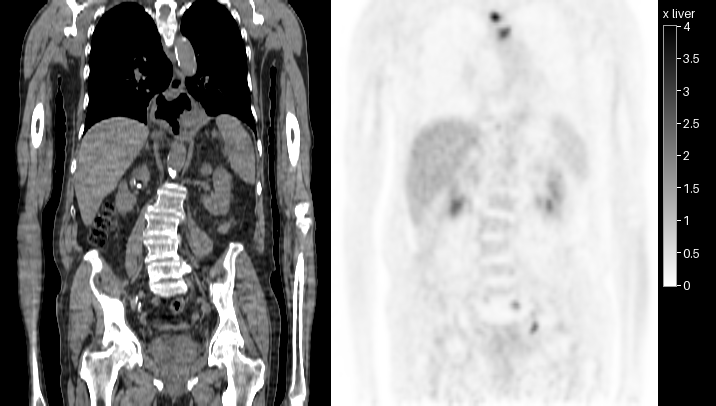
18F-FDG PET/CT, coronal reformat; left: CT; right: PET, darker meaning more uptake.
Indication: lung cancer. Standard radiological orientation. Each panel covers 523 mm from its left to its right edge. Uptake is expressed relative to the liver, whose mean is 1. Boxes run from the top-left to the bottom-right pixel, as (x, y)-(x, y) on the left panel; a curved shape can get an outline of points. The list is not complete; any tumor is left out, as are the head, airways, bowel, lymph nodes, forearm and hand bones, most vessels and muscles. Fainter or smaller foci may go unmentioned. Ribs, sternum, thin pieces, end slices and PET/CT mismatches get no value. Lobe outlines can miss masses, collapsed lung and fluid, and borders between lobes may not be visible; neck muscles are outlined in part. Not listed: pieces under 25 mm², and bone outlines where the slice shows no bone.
The plane lies in the middle of the trunk.
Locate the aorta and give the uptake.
At (176, 37)-(196, 77) and (166, 144)-(185, 174); about 0.6 x liver.
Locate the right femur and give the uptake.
At (81, 337)-(135, 405); about 0.4 x liver.
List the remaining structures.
Right psoas muscle: (125, 209)-(143, 277); about 0.3 x liver
Left gluteus medius: (237, 253)-(267, 355); about 0.3 x liver
Right iliopsoas muscle: (99, 269)-(124, 299); about 0.4 x liver
Liver: (74, 119)-(149, 224); here 1.1 times the whole liver's mean
Right ribs: (95, 6)-(102, 18) and (145, 6)-(153, 15) and (88, 25)-(93, 36) and (85, 44)-(89, 55) and (84, 66)-(88, 80) and (84, 94)-(88, 108) and (78, 125)-(83, 140) and (71, 159)-(75, 171) and (71, 206)-(75, 214)
Right adrenal: (144, 141)-(149, 152)
Right ischiopubic ramus: (154, 378)-(162, 389)
Left gluteus minimus: outline (237, 306) (242, 312) (245, 327) (252, 340) (254, 355) (250, 355) (244, 343) (240, 322) (236, 314)
Left ribs: (219, 0)-(229, 5) and (180, 3)-(189, 11) and (232, 12)-(239, 21) and (241, 28)-(245, 40) and (246, 47)-(249, 58) and (248, 75)-(250, 90) and (251, 106)-(256, 121) and (258, 141)-(261, 155) and (257, 181)-(261, 193)
Left kidney: (200, 166)-(231, 214); about 1.2 x liver
Upper lobe of the right lung: (92, 3)-(158, 40); about 0.1 x liver
Vertebrae (parts of 8 levels): (155, 0)-(175, 5) and (155, 6)-(176, 30) and (161, 28)-(175, 43) and (169, 184)-(182, 190) and (152, 191)-(184, 214) and (145, 215)-(178, 236) and (144, 240)-(178, 258) and (148, 262)-(190, 280); about 0.6 x liver away from the foci
Left paraspinal muscles: (177, 0)-(180, 2)
Spleen: (215, 116)-(255, 183); about 0.6 x liver
Left femur: (213, 337)-(264, 405); about 0.3 x liver
Right iliac bone and acetabulum: outline (86, 253) (97, 253) (97, 258) (101, 265) (96, 278) (97, 289) (101, 290) (101, 293) (105, 294) (106, 297) (110, 297) (111, 300) (118, 300) (121, 303) (125, 327) (138, 340) (141, 364) (133, 364) (133, 353) (129, 346) (124, 346) (123, 343) (103, 343) (105, 330) (103, 309) (89, 286) (92, 265) (84, 258); about 0.5 x liver
Lower lobe of the right lung: (84, 34)-(172, 130); about 0.2 x liver
Upper lobe of the left lung: (181, 0)-(246, 74); about 0.2 x liver
Left iliacus muscle: (213, 262)-(220, 277)
Right humerus: (32, 103)-(43, 149); about 0.1 x liver
Right scapula: outline (66, 0) (75, 0) (80, 6) (81, 3) (96, 0) (96, 2) (89, 2) (85, 8) (81, 8) (77, 12) (75, 36) (72, 36) (71, 33) (66, 36) (65, 33) (65, 28) (70, 28) (73, 24) (73, 12) (70, 6) (67, 5)
Right gluteus minimus: (87, 300)-(104, 349); about 0.3 x liver
Lower lobe of the left lung: (185, 47)-(255, 130); about 0.2 x liver
Left ischiopubic ramus: (188, 378)-(197, 389)
Sacrum: (151, 281)-(186, 296); about 0.5 x liver
Left scapula: outline (249, 0) (252, 0) (253, 8) (257, 12) (257, 15) (261, 16) (261, 24) (254, 24) (253, 9)
Right kidney: (116, 181)-(135, 214) and (133, 166)-(149, 180); about 1.9 x liver
Left iliac bone and acetabulum: (208, 244)-(242, 364); about 0.4 x liver
Left psoas muscle: (184, 212)-(209, 255); about 0.2 x liver
Right paraspinal muscles: (147, 0)-(154, 2)
Right gluteus medius: (68, 262)-(91, 358); about 0.3 x liver
Left humerus: (286, 112)-(299, 168) and (295, 203)-(308, 218); about 0.1 x liver
Increased uptake in or close to the right kidney lies at (121, 203)-(129, 211); up to 2.3 x liver.
A focus of increased uptake lies at the edge of the spine, at (160, 12)-(168, 21); up to 3.6 x liver. There is a focus of increased uptake at the edge of the spine (up to 2.6 x liver), at (168, 28)-(179, 40). Uptake next to a vertebra can come from degenerative change or muscle, though infection, inflammation or a tumor can look alike.